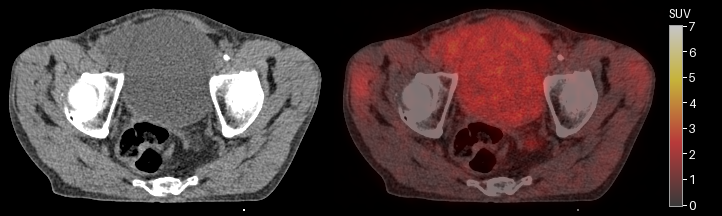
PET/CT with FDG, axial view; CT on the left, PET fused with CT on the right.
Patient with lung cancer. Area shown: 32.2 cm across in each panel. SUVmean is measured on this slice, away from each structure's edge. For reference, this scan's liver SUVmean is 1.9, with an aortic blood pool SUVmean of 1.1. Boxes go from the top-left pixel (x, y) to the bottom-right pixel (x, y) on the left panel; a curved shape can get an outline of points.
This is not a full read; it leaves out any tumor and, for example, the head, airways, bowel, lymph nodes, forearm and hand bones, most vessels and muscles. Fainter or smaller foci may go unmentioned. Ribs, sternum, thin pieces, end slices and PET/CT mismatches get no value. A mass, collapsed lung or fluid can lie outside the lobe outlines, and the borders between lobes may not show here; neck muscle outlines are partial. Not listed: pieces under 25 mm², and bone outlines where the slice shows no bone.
The slice passes through the pelvis.
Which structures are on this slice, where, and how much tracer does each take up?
The bladder is at (126, 76) to (207, 123), SUV up to 2.9 here. Left external iliac or femoral artery: (224, 49) to (233, 60). Right external iliac or femoral artery: (90, 49) to (100, 58). Left external iliac or femoral vein at (213, 55) to (224, 68). The right external iliac or femoral vein is at (97, 55) to (109, 66). The left gluteus maximus is at outline (293, 127) (294, 135) (286, 154) (260, 186) (226, 194) (214, 194) (204, 188) (210, 179) (240, 169) (251, 156), mean SUV 0.8. The right gluteus maximus is at outline (30, 132) (66, 147) (88, 169) (121, 179) (132, 187) (132, 192) (93, 191) (71, 185) (39, 154), mean SUV 0.5. The left gluteus medius is at outline (301, 64) (312, 70) (315, 79) (306, 111) (295, 126) (265, 141) (257, 149) (251, 149) (251, 139) (267, 129) (290, 103) (291, 76) (296, 65), mean SUV 1.0. Right gluteus medius, outline (21, 67) (26, 67) (30, 73) (36, 112) (59, 136) (78, 142) (83, 155) (68, 148) (60, 138) (44, 137) (25, 126) (13, 92) (14, 73), mean SUV 1.2. The left gluteus minimus is at outline (279, 64) (287, 67) (289, 83) (286, 95) (272, 117) (261, 128) (250, 131) (275, 86), mean SUV 0.8. Right gluteus minimus, outline (41, 73) (46, 75) (47, 95) (73, 125) (73, 131) (54, 121) (39, 104) (37, 79), mean SUV 0.7. The left iliopsoas muscle is at (227, 41) to (270, 71), mean SUV 0.9. Right iliopsoas muscle, (54, 41) to (96, 71), mean SUV 0.9. Left iliac bone and acetabulum, (208, 70) to (263, 137), mean SUV 0.5. Right iliac bone and acetabulum, (68, 72) to (123, 137), mean SUV 0.5. Sacrum, (133, 176) to (197, 195), mean SUV 0.3. The right femur is at (64, 81) to (96, 110), mean SUV 0.3.